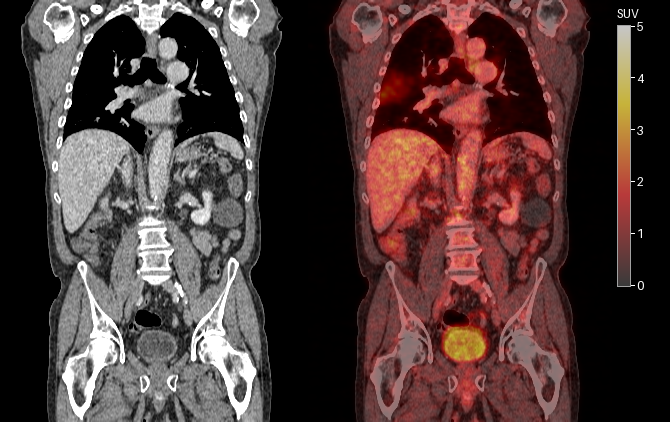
PET/CT with FDG, coronal slice; CT on the left, PET fused with CT on the right.
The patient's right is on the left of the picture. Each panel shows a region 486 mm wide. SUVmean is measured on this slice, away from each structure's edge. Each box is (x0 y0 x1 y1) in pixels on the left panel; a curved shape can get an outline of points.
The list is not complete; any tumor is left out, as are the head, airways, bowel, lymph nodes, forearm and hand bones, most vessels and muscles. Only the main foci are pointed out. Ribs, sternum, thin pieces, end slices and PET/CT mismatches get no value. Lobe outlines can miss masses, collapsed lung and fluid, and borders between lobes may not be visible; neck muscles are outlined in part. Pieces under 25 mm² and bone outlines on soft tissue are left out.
The plane lies in the middle of the trunk.
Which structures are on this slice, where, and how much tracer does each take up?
Structures:
- Left adrenal gland: (173 169 183 185)
- Urinary bladder: (137 330 175 361); peak SUV 3.7 in this picture
- Left kidney: (190 191 213 224); SUVmean 1.9, similar to the liver
- Right kidney: (100 197 108 209)
- Liver: (57 129 128 232); SUVmean 2.1
- Left lower lobe: (174 107 243 145); SUVmean 0.5, well below the liver
- Right lower lobe: (63 103 145 153); SUVmean 0.6, well below the liver
- Right middle lobe: (76 98 109 106)
- Left upper lobe: (160 13 238 113); SUVmean 0.4, well below the liver
- Right upper lobe: (81 15 144 78); SUVmean 0.4, well below the liver
- Spleen: (202 133 243 158) and (179 137 196 147); SUVmean 1.5, below the liver
- Stomach: (176 148 197 162); SUVmean 1.9, similar to the liver
- Left atrium: (139 99 169 121); SUVmean 1.9, similar to the liver
- Aorta: (148 129 172 198) and (159 39 177 59); SUVmean 1.9, similar to the liver
- Left iliac artery: (175 281 186 303)
- Left iliac vein: (162 279 174 292) and (183 308 191 323); SUVmean 1.4, below the liver
- Right iliac vein: (125 278 142 318); SUVmean 1.2, below the liver
- Inferior vena cava: (121 158 130 185)
- Portal and splenic vein: (188 169 197 177) and (202 158 206 162)
- Pulmonary artery: (168 62 186 82) and (120 90 135 98); SUVmean 1.7, below the liver
- Left gluteus medius: (233 272 256 344); SUVmean 0.6
- Right gluteus medius: (57 270 81 359); SUVmean 0.7
- Left gluteus minimus: (223 294 242 346); SUVmean 0.7
- Right gluteus minimus: (71 294 91 352); SUVmean 0.7
- Left iliopsoas: outline 170,223 174,223 185,236 194,253 200,294 209,285 219,280 225,268 223,290 216,298 216,301 213,302 213,305 199,318 195,318 190,310 186,291 176,271 173,254 174,244 168,232; SUVmean 1.0
- Right iliopsoas: (87 229 136 318); SUVmean 0.7
- Left ilium and acetabulum: outline 230,257 235,259 237,267 234,277 230,281 228,292 225,294 222,309 220,325 224,333 221,336 222,338 210,337 201,344 198,342 195,347 195,359 193,361 190,357 192,336 200,319 214,305 224,290 226,279 228,278 228,261; SUVmean 0.8
- Left pubic bone: (167 373 177 391); SUVmean 0.8
- Right ilium and acetabulum: outline 79,261 83,261 86,264 86,278 93,297 115,324 120,334 122,350 124,351 124,361 122,363 120,361 120,353 115,346 113,348 108,342 92,340 90,337 93,327 92,308 90,307 89,294 78,269; SUVmean 0.7
- Right inferior pubic (ischiopubic) ramus: (139 375 148 391); SUVmean 0.8
- Left clavicle: (201 0 213 8); SUVmean 0.7
- Right clavicle: (91 6 100 14)
- Left femur: (199 336 255 419); SUVmean 0.5
- Right femur: (62 338 116 419); SUVmean 0.5
- Left humerus: (228 0 258 29); SUVmean 0.4
- Right humerus: (44 2 73 33); SUVmean 0.4
- Left scapula: (230 24 247 37) and (214 8 221 16); SUVmean 0.7
- Right scapula: (54 28 72 42) and (81 15 87 25); SUVmean 0.9
- Vertebrae (parts of 7 levels): (134 0 138 1) and (160 0 166 1) and (133 0 173 20) and (126 2 131 5) and (141 23 157 33) and (149 206 153 209) and (139 216 160 224) and (139 227 169 248) and (139 249 172 269) and (143 276 169 284); SUVmean 1.6
- Right ribs: (106 6 129 20) and (135 19 138 23) and (84 34 91 42) and (76 53 82 61) and (71 68 77 74) and (66 83 70 91) and (64 99 70 108) and (59 116 64 127) and (57 137 61 147) and (52 161 56 172) and (54 193 59 202)
- Left ribs: (172 2 189 12) and (161 19 164 23) and (209 28 216 37) and (219 47 225 55) and (224 62 230 68) and (230 77 235 83) and (235 92 242 102) and (240 111 246 121) and (243 135 248 147) and (247 159 250 170) and (245 191 249 200)